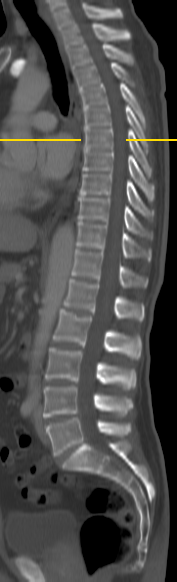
The yellow line on this side view shows where the following axial slice lies.
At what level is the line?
The slice is at T7.
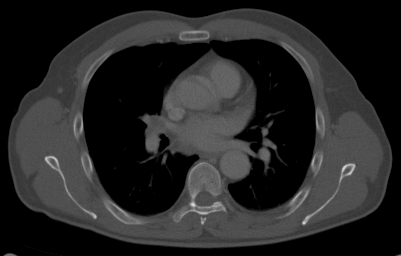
CT, axial slice, bone window.
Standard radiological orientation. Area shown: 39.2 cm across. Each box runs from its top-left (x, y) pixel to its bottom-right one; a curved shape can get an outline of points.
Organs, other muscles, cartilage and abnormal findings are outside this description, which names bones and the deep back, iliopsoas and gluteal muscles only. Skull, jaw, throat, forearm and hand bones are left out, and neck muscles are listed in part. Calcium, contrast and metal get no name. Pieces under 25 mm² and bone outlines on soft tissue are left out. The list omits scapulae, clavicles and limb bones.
Structures:
- Part of T6: (201, 217) to (206, 223)
- T7 vertebra: (173, 163) to (226, 222)
- Left 4th rib: (284, 44) to (313, 79)
- Left 5th rib: (316, 109) to (324, 137)
- Left 6th rib: (311, 152) to (321, 175)
- Left 7th rib: (282, 187) to (309, 217)
- Right 4th rib: (82, 52) to (110, 87)
- Right 5th rib: (74, 114) to (83, 139)
- Right 6th rib: (81, 154) to (92, 179)
- Right 7th rib: outline (106, 200) (109, 200) (131, 217) (146, 222) (123, 222) (108, 210) (105, 204)
- Sternum: (179, 30) to (208, 40)
- Left deep back muscles: (208, 215) to (243, 233)
- Right deep back muscles: (168, 214) to (198, 233)